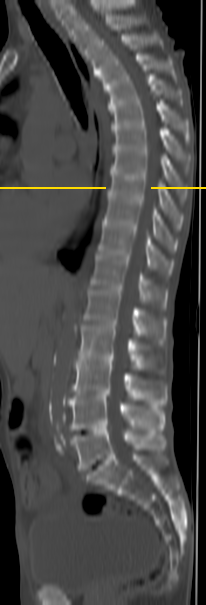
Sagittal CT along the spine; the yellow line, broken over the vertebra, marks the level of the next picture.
The line crosses the T9 vertebral body.
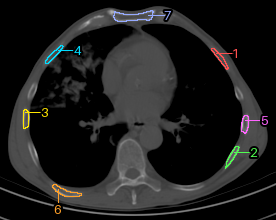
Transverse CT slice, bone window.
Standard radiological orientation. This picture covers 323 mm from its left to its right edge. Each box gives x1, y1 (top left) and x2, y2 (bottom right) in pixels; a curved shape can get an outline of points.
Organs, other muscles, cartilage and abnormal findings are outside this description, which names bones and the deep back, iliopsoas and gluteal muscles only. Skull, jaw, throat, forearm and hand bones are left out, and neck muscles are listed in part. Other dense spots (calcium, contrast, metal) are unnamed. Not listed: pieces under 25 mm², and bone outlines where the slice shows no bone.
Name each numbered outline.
1: left 5th rib
2: left 8th rib
3: right 7th rib
4: right 5th rib
5: left 7th rib
6: right 9th rib
7: sternum
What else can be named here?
Part of T8: x1=132 y1=191 x2=135 y2=203
T9 vertebra: x1=106 y1=139 x2=159 y2=195
Left 6th rib: x1=235 y1=87 x2=242 y2=100
Left 9th rib: x1=161 y1=182 x2=202 y2=190
Right 6th rib: x1=28 y1=83 x2=36 y2=99
Right 8th rib: x1=28 y1=143 x2=37 y2=166
Left deep back muscles: x1=138 y1=188 x2=174 y2=205
Right deep back muscles: x1=92 y1=188 x2=130 y2=205